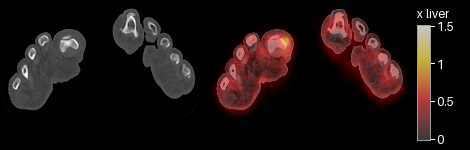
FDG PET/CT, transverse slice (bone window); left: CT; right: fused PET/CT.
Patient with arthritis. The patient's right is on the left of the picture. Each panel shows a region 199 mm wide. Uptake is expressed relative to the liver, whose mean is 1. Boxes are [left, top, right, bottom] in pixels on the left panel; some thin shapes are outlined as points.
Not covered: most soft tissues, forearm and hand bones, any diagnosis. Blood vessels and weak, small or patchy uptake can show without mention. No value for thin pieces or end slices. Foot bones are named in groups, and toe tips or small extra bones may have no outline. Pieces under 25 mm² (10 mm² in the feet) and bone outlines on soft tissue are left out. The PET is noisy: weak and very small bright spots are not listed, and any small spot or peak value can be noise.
The slice passes through the ankles or feet.
| Structure | Location |
|---|---|
| left toe bones | [121, 14, 137, 36] and [148, 22, 158, 33] and [171, 53, 180, 64] and [162, 37, 169, 47] and [184, 66, 190, 78] |
| right toe bones | [59, 36, 78, 50] and [22, 65, 29, 84] and [39, 34, 47, 45] and [29, 48, 35, 61] and [13, 79, 20, 90] |